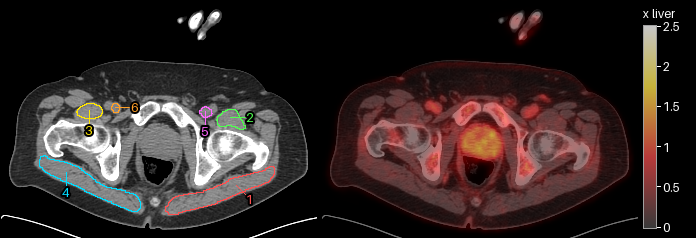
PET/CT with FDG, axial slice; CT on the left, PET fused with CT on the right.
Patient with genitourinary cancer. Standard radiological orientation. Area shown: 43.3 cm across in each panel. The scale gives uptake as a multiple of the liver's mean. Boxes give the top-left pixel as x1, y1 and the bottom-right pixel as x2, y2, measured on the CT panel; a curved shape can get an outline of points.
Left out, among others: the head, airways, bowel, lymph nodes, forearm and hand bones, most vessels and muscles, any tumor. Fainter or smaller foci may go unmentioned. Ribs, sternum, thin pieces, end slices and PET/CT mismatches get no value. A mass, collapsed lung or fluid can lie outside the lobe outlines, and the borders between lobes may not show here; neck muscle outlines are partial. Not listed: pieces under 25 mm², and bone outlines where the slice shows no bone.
Pelvic level.
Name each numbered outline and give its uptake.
1: left gluteus maximus, mean uptake 0.2 times the liver's
2: left iliopsoas, mean uptake 0.3 times the liver's
3: right iliopsoas, mean uptake 0.3 times the liver's
4: right gluteus maximus, mean uptake 0.3 times the liver's
5: left femoral vein
6: right femoral vein
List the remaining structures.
Left femoral artery: x1=210 y1=105 x2=217 y2=113
Right femoral artery: x1=104 y1=102 x2=111 y2=108
Left acetabulum, ischium and pubic bone: outline 167,103 180,106 199,128 206,131 201,141 202,149 207,150 218,160 219,167 204,184 197,185 194,181 197,140 195,128 190,123 182,127 176,124 162,110 163,105; mean uptake 0.7 times the liver's
Right acetabulum and ischium: x1=96 y1=130 x2=119 y2=180; mean uptake 0.7 times the liver's
Right pubic bone: x1=133 y1=102 x2=158 y2=125; mean uptake 0.8 times the liver's
Coccyx or lowest sacrum: x1=151 y1=197 x2=158 y2=205
Left femur: x1=207 y1=130 x2=268 y2=169; mean uptake 0.2 times the liver's
Right femur: x1=44 y1=120 x2=109 y2=157; mean uptake 0.3 times the liver's